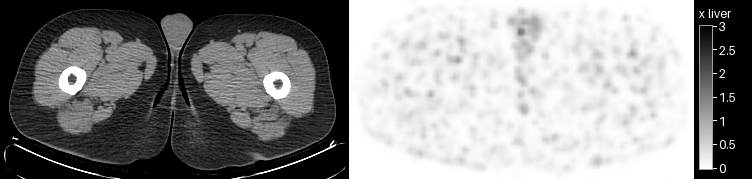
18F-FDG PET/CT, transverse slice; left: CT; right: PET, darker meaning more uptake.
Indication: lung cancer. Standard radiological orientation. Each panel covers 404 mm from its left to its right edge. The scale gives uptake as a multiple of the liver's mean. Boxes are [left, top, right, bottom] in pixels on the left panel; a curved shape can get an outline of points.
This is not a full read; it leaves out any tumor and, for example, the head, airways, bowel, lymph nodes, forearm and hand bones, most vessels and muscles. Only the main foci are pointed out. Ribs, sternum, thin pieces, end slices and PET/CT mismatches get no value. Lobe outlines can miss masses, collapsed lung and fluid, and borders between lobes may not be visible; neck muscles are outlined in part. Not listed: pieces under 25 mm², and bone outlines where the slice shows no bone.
Level of the upper thighs, below the pelvic bones.
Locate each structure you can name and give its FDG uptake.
Structures:
- Left gluteus maximus: [255, 110, 284, 136]; mean uptake 0.2 times the liver's
- Right gluteus maximus: [60, 104, 92, 131]; mean uptake 0.2 times the liver's
- Left femur: [263, 71, 290, 99]; mean uptake 0.1 times the liver's
- Right femur: [58, 66, 85, 94]; mean uptake 0.2 times the liver's